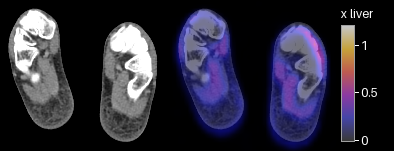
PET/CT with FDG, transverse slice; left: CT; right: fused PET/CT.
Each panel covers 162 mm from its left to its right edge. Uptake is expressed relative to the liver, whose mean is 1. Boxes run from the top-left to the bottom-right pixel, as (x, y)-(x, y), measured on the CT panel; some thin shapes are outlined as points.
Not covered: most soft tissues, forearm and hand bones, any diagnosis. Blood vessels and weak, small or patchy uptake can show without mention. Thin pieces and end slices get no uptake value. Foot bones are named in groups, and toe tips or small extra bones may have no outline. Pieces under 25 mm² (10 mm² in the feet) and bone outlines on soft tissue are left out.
The slice passes through the ankles or feet.
Left tarsal bones (110, 25)-(152, 101): mean uptake 0.1 times the liver's. Right tarsal bones (14, 11)-(54, 72) and (32, 74)-(38, 82): mean uptake 0.1 times the liver's.